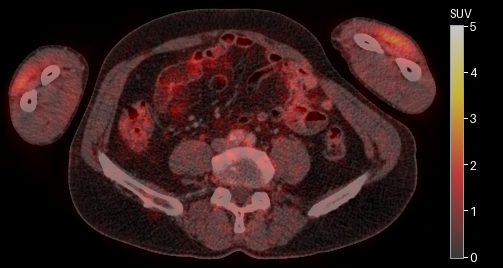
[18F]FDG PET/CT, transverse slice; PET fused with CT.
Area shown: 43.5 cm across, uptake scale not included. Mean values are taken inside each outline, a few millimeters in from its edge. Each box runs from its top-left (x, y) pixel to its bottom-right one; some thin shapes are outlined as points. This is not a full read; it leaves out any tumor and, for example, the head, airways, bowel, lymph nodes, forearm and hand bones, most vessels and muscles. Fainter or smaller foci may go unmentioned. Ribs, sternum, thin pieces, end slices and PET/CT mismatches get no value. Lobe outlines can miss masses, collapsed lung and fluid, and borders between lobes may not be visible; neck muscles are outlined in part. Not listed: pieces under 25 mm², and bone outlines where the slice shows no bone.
Level of the iliac crests.
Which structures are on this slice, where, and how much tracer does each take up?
Left common iliac artery at (245, 133) to (256, 145). Right common iliac artery at (228, 130) to (244, 143). The right common iliac vein is at (214, 139) to (225, 149). Left deep back muscles, (248, 209) to (304, 248), SUVmean 0.5. Right deep back muscles, (182, 203) to (232, 246), SUVmean 0.6. The right gluteus medius is at (125, 193) to (139, 202). Left psoas, (271, 138) to (307, 181), SUVmean 0.6. Right psoas, (171, 141) to (210, 175), SUVmean 0.6. The left ilium is at outline (366, 172) (367, 178) (353, 197) (324, 214) (316, 217) (308, 215) (314, 204), SUVmean 0.5. Right ilium outline (99, 150) (114, 166) (143, 186) (178, 199) (181, 214) (171, 215) (156, 206) (146, 206) (139, 195) (108, 177) (100, 168): SUVmean 0.6. Vertebrae (parts of two levels): outline (240, 147) (264, 152) (273, 167) (272, 177) (266, 178) (259, 164) (248, 155) (239, 155) (230, 163) (226, 161) (218, 169) (214, 168) (214, 156) and (211, 187) to (230, 202) and (253, 193) to (268, 208) and outline (220, 198) (228, 198) (228, 203) (239, 209) (250, 206) (256, 199) (264, 208) (243, 212) (244, 228) (242, 231) (234, 231) (236, 213) (232, 209) (219, 205) (217, 201).